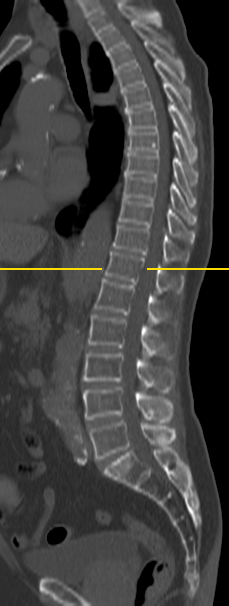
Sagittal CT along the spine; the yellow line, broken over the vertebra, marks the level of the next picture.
The slice is at T12.
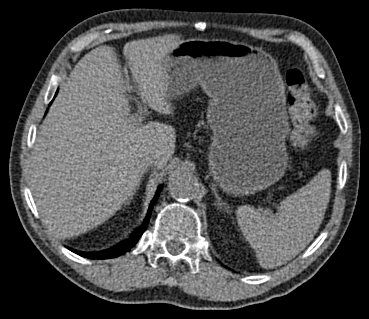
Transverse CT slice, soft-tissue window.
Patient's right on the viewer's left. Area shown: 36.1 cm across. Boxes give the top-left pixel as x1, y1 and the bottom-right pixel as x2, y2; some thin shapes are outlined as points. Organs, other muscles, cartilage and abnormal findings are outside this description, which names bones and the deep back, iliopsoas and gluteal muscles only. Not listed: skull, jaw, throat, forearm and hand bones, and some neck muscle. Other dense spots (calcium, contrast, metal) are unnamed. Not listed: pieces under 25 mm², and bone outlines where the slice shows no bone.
T12 at x1=147 y1=203 x2=203 y2=273. The left rib 8 is at x1=335 y1=107 x2=347 y2=132. Left rib 9: x1=340 y1=162 x2=345 y2=189. Left rib 10: x1=303 y1=233 x2=325 y2=256. The left rib 11 is at x1=241 y1=276 x2=268 y2=282. The left rib 12 is at x1=201 y1=243 x2=207 y2=255. Right rib 8: x1=44 y1=79 x2=56 y2=102. Right rib 9: x1=27 y1=126 x2=34 y2=147. The right rib 10 is at x1=26 y1=190 x2=37 y2=218. Right rib 11: x1=63 y1=248 x2=89 y2=262. Right rib 12: x1=134 y1=232 x2=151 y2=253. The left paraspinal muscles are at x1=180 y1=268 x2=243 y2=298. Right paraspinal muscles: x1=92 y1=259 x2=165 y2=287.